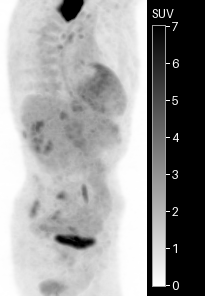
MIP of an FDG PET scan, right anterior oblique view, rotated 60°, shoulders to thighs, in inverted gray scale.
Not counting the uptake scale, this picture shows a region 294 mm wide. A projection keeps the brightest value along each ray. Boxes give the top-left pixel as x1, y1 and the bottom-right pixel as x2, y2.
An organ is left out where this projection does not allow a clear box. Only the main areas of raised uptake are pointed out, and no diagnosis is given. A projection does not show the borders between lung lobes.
Organs that stand out:
Heart: x1=56 y1=44 x2=124 y2=119; peak SUV 4.4 in this picture
Left kidney: x1=54 y1=109 x2=90 y2=152; peak SUV 4.0 in this picture
Right kidney: x1=22 y1=119 x2=55 y2=162; peak SUV 4.6 in this picture
Urinary bladder: x1=52 y1=229 x2=97 y2=252; peak above SUV 7, the top of the scale
Increased uptake in the chest, near the midline covers x1=56 y1=0 x2=86 y2=23 (peak above SUV 7, the top of the scale).